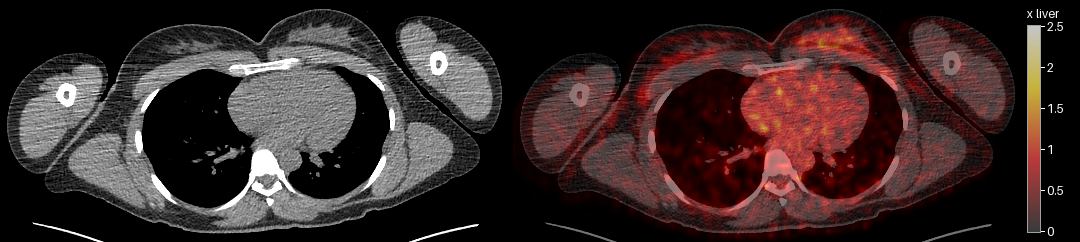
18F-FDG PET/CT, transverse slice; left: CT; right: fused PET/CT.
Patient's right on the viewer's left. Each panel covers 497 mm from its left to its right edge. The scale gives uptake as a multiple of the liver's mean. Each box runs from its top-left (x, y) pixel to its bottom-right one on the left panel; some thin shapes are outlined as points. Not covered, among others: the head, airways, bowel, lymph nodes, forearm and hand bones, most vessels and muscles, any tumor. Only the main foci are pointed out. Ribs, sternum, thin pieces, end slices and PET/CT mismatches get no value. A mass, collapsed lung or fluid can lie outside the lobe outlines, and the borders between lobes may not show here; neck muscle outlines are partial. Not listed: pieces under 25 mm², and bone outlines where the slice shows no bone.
The slice passes through the chest.
Left lower lobe, (290, 135) to (384, 198), mean uptake 0.3 times the liver's. Right lower lobe (143, 124) to (251, 206): mean uptake 0.3 times the liver's. The right middle lobe is at (144, 70) to (240, 134), mean uptake 0.2 times the liver's. Left upper lobe (336, 67) to (389, 137): mean uptake 0.2 times the liver's. Myocardium, outline (335, 79) (353, 91) (356, 115) (347, 135) (337, 144) (327, 149) (315, 149) (309, 144) (308, 137) (325, 140) (334, 136) (348, 116) (348, 97) (342, 90) (329, 87) (307, 98) (286, 99) (315, 83), mean uptake 0.7 times the liver's. The left atrium is at (260, 117) to (307, 145), mean uptake 0.8 times the liver's. Right atrium (229, 82) to (271, 130): mean uptake 0.8 times the liver's. Left ventricle (281, 88) to (348, 139): mean uptake 0.7 times the liver's. Right ventricle (261, 70) to (334, 101): mean uptake 0.7 times the liver's. Aorta (279, 150) to (301, 170): mean uptake 0.9 times the liver's. The left deep back muscles are at (274, 193) to (307, 213), mean uptake 0.3 times the liver's. Right deep back muscles, (232, 194) to (265, 216), mean uptake 0.3 times the liver's. Left humerus (430, 51) to (447, 74): mean uptake 0.2 times the liver's. Right humerus, (56, 83) to (76, 106), mean uptake 0.3 times the liver's. Sternum: (241, 59) to (287, 73). Vertebrae (parts of two levels): (252, 151) to (279, 175) and (254, 182) to (260, 186) and (252, 185) to (280, 195). Right ribs at (141, 90) to (157, 110) and (135, 131) to (142, 152) and (223, 174) to (253, 207) and (152, 176) to (176, 202). Left ribs: (369, 76) to (384, 90) and (389, 110) to (394, 129) and (365, 157) to (385, 189) and (279, 173) to (296, 193).